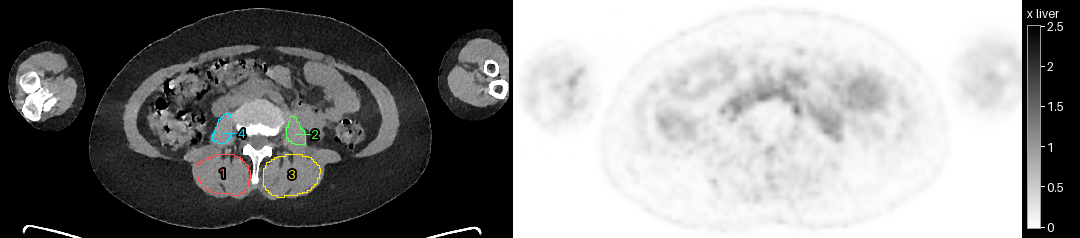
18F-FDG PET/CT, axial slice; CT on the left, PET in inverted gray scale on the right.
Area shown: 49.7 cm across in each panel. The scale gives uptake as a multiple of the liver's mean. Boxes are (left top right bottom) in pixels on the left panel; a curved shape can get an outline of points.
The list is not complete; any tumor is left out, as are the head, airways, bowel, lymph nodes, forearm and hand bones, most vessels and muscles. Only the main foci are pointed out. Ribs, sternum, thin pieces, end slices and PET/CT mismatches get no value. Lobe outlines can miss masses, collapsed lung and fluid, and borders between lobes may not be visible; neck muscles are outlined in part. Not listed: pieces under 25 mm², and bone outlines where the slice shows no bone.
Abdomen.
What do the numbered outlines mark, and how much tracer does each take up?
1: right deep back muscles, mean uptake 0.2 times the liver's
2: left psoas, mean uptake 0.2 times the liver's
3: left deep back muscles, mean uptake 0.3 times the liver's
4: right psoas, mean uptake 0.2 times the liver's
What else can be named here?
Right humerus: (44 98 54 111)
Vertebra: (238 126 277 135) and outline 246,146 258,152 264,147 271,147 271,155 262,158 258,166 257,183 252,183 252,159 249,155 242,154 242,149